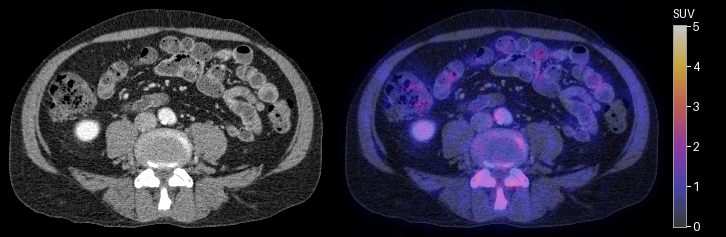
PET/CT with FDG, transverse slice; CT on the left, PET fused with CT on the right.
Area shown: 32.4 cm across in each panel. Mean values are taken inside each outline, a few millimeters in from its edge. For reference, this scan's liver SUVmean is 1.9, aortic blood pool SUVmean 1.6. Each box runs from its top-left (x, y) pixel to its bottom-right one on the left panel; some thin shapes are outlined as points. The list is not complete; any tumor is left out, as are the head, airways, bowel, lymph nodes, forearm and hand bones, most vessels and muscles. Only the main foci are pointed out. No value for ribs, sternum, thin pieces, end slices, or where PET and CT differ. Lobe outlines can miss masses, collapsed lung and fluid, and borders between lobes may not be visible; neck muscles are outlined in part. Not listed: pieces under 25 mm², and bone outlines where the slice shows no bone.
The slice passes through the abdomen.
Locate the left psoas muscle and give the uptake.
At (189, 123) to (225, 162); mean SUV 0.6.
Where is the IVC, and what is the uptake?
At (136, 112) to (156, 130); mean SUV 0.9, below the liver.
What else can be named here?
Vertebrae (parts of two levels): (148, 161) to (176, 167) and (134, 169) to (153, 187) and (174, 169) to (191, 187) and (169, 175) to (184, 185) and (145, 177) to (158, 185) and (159, 191) to (170, 208)
Right kidney: (75, 120) to (98, 140)
Left common iliac artery: (169, 115) to (176, 123)
Right paraspinal muscles: (105, 181) to (158, 219); mean SUV 0.7
Aorta: (159, 109) to (171, 119)
Right psoas muscle: (106, 120) to (136, 160); mean SUV 0.7
Left paraspinal muscles: (172, 180) to (225, 219); mean SUV 0.8